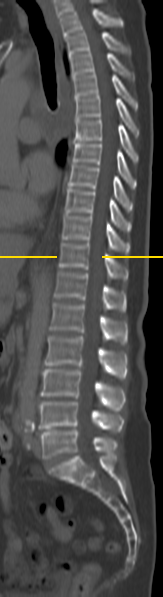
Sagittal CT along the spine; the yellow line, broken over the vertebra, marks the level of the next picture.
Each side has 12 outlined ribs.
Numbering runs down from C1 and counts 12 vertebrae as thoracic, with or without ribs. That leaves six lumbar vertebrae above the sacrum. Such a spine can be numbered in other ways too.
The slice is at T12.
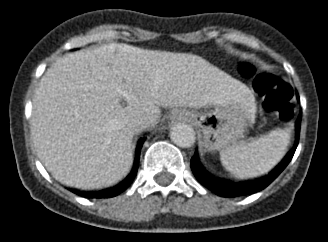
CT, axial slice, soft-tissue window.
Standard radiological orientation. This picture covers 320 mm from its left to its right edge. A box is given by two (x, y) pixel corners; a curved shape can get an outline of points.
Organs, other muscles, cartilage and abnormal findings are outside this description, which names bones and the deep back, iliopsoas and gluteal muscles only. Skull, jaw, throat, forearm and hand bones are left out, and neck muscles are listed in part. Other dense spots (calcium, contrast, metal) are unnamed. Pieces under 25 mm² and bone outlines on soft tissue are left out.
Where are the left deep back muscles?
At (170, 195)-(227, 216).
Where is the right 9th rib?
At (25, 101)-(30, 117).
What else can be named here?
Right 8th rib: (36, 64)-(44, 75)
Left 10th rib: (293, 143)-(301, 162)
Right 11th rib: (76, 198)-(92, 203)
Right deep back muscles: (105, 195)-(160, 217)
Left 11th rib: (239, 193)-(261, 203)
Left 8th rib: (284, 63)-(292, 72)
Right 10th rib: (36, 160)-(49, 180)
Left 9th rib: (301, 95)-(304, 108)
T12 vertebra: (137, 141)-(192, 197)
Left 12th rib: (184, 171)-(206, 193)
Right 12th rib: (127, 171)-(144, 194)